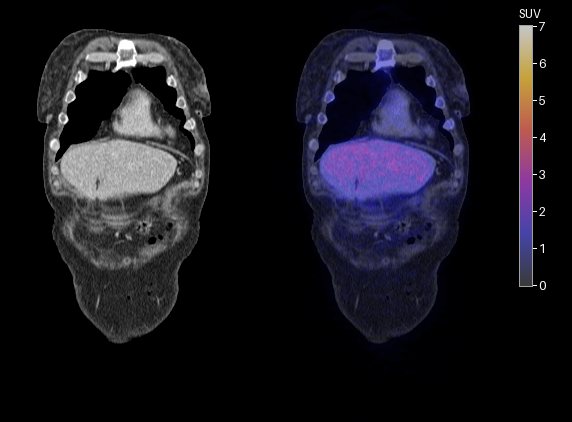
PET/CT with FDG, coronal view; left: CT; right: fused PET/CT.
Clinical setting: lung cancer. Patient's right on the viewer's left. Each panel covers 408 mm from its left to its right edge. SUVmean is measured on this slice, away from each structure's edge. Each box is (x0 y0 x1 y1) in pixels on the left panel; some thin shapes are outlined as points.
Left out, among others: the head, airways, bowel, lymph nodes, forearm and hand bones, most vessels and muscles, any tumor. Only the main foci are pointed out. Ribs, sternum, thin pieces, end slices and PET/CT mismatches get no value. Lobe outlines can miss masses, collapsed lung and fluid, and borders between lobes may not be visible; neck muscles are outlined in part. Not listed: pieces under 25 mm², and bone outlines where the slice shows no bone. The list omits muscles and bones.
The plane lies in the front part of the trunk.
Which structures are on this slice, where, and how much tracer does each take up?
The liver is at (60 141 176 202), SUVmean about 1.9. The right lower lobe is at (55 144 67 158). Right middle lobe (60 92 122 143): SUVmean about 0.3, well below the liver. The left upper lobe is at outline 142,68 163,69 164,82 167,86 174,88 176,92 175,106 182,111 184,116 182,128 190,133 193,139 193,147 187,135 180,128 182,118 168,112 160,99 147,89 143,83 135,82 133,69, SUVmean about 0.3, well below the liver. Right upper lobe (75 69 129 93): SUVmean about 0.3, well below the liver. The stomach is at (136 221 141 232). Myocardium: (165 126 176 138). Right ventricle, (116 90 165 140), SUVmean about 1.0, below the liver.